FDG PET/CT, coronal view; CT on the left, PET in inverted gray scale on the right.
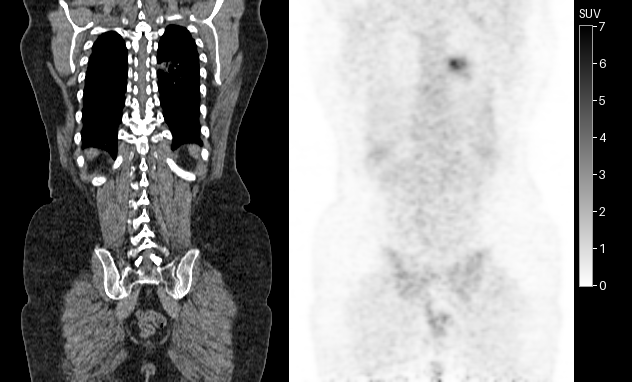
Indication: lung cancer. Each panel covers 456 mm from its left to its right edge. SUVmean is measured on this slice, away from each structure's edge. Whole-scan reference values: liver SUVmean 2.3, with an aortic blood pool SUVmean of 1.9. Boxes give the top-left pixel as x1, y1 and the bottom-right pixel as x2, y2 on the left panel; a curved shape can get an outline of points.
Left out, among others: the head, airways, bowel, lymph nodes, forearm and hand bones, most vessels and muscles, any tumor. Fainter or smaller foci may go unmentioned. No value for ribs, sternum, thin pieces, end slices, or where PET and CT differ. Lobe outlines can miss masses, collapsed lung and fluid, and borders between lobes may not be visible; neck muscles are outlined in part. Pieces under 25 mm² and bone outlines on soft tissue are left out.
The plane lies in the back part of the trunk.
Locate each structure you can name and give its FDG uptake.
Liver: x1=84 y1=148 x2=98 y2=158. Left lower lobe, x1=156 y1=49 x2=202 y2=147, SUVmean 1.0, below the liver. Right lower lobe x1=81 y1=60 x2=127 y2=156: SUVmean 0.8, well below the liver. Left upper lobe, x1=158 y1=24 x2=198 y2=61, SUVmean 0.6, well below the liver. Right upper lobe x1=88 y1=32 x2=127 y2=66: SUVmean 0.5, well below the liver. Spleen at x1=187 y1=144 x2=199 y2=158. Left deep back muscles, x1=149 y1=142 x2=188 y2=248 and x1=143 y1=0 x2=162 y2=25, SUVmean 0.9. The right deep back muscles are at x1=100 y1=159 x2=138 y2=252 and x1=119 y1=0 x2=138 y2=27 and x1=123 y1=144 x2=132 y2=153, SUVmean 0.9. Left gluteus maximus x1=170 y1=268 x2=230 y2=381: SUVmean 0.7. Right gluteus maximus, x1=60 y1=275 x2=122 y2=381, SUVmean 0.7. The left gluteus medius is at x1=193 y1=258 x2=204 y2=282. Right gluteus medius, x1=90 y1=255 x2=103 y2=293, SUVmean 0.9. Left ilium x1=176 y1=249 x2=198 y2=297: SUVmean 1.6. Right ilium, x1=95 y1=247 x2=122 y2=299, SUVmean 1.8. The sacrum is at x1=119 y1=253 x2=177 y2=299 and x1=135 y1=257 x2=141 y2=265, SUVmean 1.5. Left scapula at outline 216,0 223,0 211,21 216,34 219,81 215,80 217,64 215,61 214,34 205,21 199,20 198,23 194,21 193,23 190,18 196,19 197,22 200,17 206,19 211,14. Right scapula: outline 60,0 65,2 69,18 76,26 83,28 88,22 91,22 90,27 82,29 75,36 71,56 72,70 70,66 70,49 74,30 63,7 60,5. The vertebrae (parts of 17 levels) are at x1=138 y1=0 x2=141 y2=6 and x1=139 y1=11 x2=143 y2=20 and x1=156 y1=17 x2=161 y2=23 and x1=123 y1=19 x2=127 y2=23 and x1=135 y1=22 x2=150 y2=31 and x1=128 y1=30 x2=141 y2=42 and x1=145 y1=32 x2=156 y2=40 and x1=132 y1=41 x2=137 y2=51 and x1=147 y1=41 x2=150 y2=51 and x1=134 y1=58 x2=137 y2=66 and x1=146 y1=58 x2=148 y2=66 and x1=134 y1=73 x2=137 y2=80 and x1=146 y1=73 x2=148 y2=81 and x1=134 y1=86 x2=136 y2=93 and x1=146 y1=86 x2=149 y2=94 and x1=131 y1=99 x2=138 y2=111 and x1=146 y1=99 x2=153 y2=111 and x1=126 y1=112 x2=159 y2=134 and x1=151 y1=133 x2=161 y2=141 and x1=128 y1=135 x2=148 y2=153 and x1=129 y1=152 x2=132 y2=158 and x1=154 y1=152 x2=156 y2=156 and x1=140 y1=157 x2=146 y2=169 and x1=130 y1=167 x2=133 y2=173 and x1=140 y1=172 x2=147 y2=184 and x1=130 y1=184 x2=134 y2=188 and x1=134 y1=189 x2=148 y2=207 and x1=129 y1=200 x2=132 y2=205 and x1=133 y1=208 x2=148 y2=227 and x1=128 y1=219 x2=130 y2=224 and outline 144,225 151,232 153,232 153,237 151,235 142,235 139,238 139,241 134,244 132,242 132,238 140,233 140,230 and outline 146,238 155,243 158,247 162,247 162,250 159,250 156,246 144,246 143,248 140,248 134,256 132,256 130,252 131,249 137,249, SUVmean 1.4. Right ribs: x1=91 y1=28 x2=104 y2=35 and x1=115 y1=28 x2=127 y2=35 and x1=84 y1=41 x2=91 y2=50 and x1=126 y1=41 x2=130 y2=48 and x1=128 y1=54 x2=131 y2=63 and x1=79 y1=58 x2=86 y2=65 and x1=128 y1=67 x2=132 y2=78 and x1=79 y1=73 x2=84 y2=81 and x1=126 y1=81 x2=131 y2=93 and x1=78 y1=90 x2=81 y2=100 and x1=125 y1=95 x2=130 y2=106 and x1=76 y1=112 x2=80 y2=121 and x1=122 y1=112 x2=127 y2=123 and x1=118 y1=129 x2=125 y2=138 and x1=74 y1=133 x2=80 y2=143 and x1=78 y1=155 x2=82 y2=166 and x1=114 y1=155 x2=121 y2=168 and x1=92 y1=178 x2=104 y2=184. Left ribs: x1=168 y1=15 x2=180 y2=20 and x1=189 y1=26 x2=196 y2=33 and x1=157 y1=30 x2=163 y2=35 and x1=196 y1=39 x2=202 y2=48 and x1=153 y1=43 x2=156 y2=50 and x1=151 y1=54 x2=155 y2=65 and x1=200 y1=54 x2=205 y2=63 and x1=151 y1=67 x2=155 y2=80 and x1=200 y1=69 x2=205 y2=78 and x1=151 y1=82 x2=156 y2=93 and x1=201 y1=84 x2=205 y2=96 and x1=153 y1=97 x2=158 y2=106 and x1=201 y1=105 x2=205 y2=117 and x1=156 y1=112 x2=163 y2=123 and x1=201 y1=125 x2=208 y2=138 and x1=162 y1=129 x2=170 y2=138 and x1=201 y1=150 x2=207 y2=158 and outline 167,157 168,159 171,159 179,169 191,172 194,179 184,179 173,171 167,162.
A focus of increased uptake lies in the left lung field, in or next to the left lower lobe, at x1=160 y1=60 x2=175 y2=70; peak SUV 5.3 in this picture.